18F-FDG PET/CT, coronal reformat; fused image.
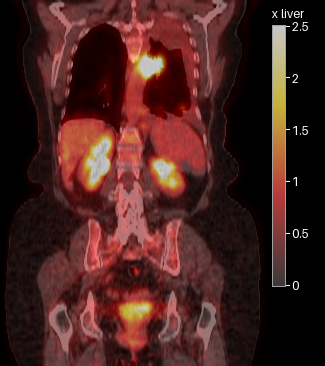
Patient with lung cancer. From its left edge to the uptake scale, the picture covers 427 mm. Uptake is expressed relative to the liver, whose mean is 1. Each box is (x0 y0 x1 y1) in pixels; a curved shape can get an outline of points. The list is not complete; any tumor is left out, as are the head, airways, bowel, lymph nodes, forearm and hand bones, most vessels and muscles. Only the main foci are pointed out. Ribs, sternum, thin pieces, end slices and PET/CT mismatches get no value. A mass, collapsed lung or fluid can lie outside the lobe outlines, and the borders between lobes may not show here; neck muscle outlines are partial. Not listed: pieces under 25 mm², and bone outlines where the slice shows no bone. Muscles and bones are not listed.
The plane lies in the back part of the trunk.
Anatomy and uptake:
Left kidney: (149 160 183 196); mean uptake 1.9 times the liver's
Right kidney: (77 128 114 190); mean uptake 1.9 times the liver's
Liver: (59 119 104 190); here 1.1 times the whole liver's mean
Left lower lobe: (144 38 190 118); mean uptake 0.4 times the liver's
Right lower lobe: (63 31 126 130); mean uptake 0.2 times the liver's
Left upper lobe: (174 50 181 55)
Right upper lobe: (82 25 114 43)
Spleen: (150 119 204 174); mean uptake 0.8 times the liver's
Aorta: (126 66 145 121); mean uptake 0.9 times the liver's
On PET there is increased uptake at (154 160 173 180) and (169 178 174 184), in or next to the left kidney (brightest of these: peak above 2.5 times the liver's mean, the top of the scale). Increased uptake in or close to the right kidney lies at (87 138 109 184); peak above 2.5 times the liver's mean, the top of the scale.
There is a focus of increased uptake in the chest, left of the midline, next to the left lower lobe and the aorta (peak above 2.5 times the liver's mean, the top of the scale), at (139 53 164 77).
There is also increased uptake at (132 303 148 312) (peak uptake 2.4 times the liver's mean).